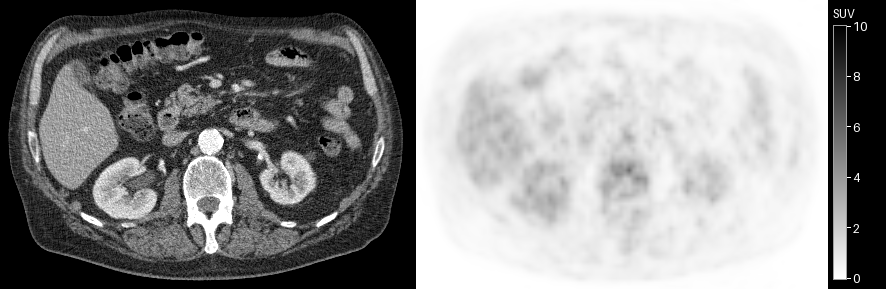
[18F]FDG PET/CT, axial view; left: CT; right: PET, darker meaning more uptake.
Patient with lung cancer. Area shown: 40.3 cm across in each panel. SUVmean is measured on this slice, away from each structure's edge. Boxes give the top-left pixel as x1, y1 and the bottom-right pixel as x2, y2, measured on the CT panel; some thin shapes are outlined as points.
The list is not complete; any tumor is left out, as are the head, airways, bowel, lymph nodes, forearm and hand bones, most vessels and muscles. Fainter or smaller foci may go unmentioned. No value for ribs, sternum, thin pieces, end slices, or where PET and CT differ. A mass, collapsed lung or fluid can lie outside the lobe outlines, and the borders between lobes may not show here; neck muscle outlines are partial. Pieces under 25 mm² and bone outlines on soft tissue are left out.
Abdominal level.
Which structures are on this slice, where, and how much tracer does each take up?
Anatomy and uptake:
- Gallbladder: x1=70 y1=62 x2=91 y2=85
- Left kidney: x1=260 y1=152 x2=314 y2=204; SUVmean about 2.0, similar to the liver
- Right kidney: x1=93 y1=157 x2=156 y2=218; SUVmean about 2.5, similar to the liver
- Liver: x1=39 y1=66 x2=118 y2=189; SUVmean about 2.2
- Pancreas: x1=177 y1=88 x2=216 y2=114; SUVmean about 1.6, below the liver
- Aorta: x1=198 y1=129 x2=223 y2=153; SUVmean about 2.2, similar to the liver
- Inferior vena cava: x1=163 y1=132 x2=185 y2=145
- Left deep back muscles: x1=219 y1=217 x2=288 y2=257; SUVmean about 0.8
- Right deep back muscles: x1=130 y1=224 x2=202 y2=258; SUVmean about 0.7
- Left psoas: x1=233 y1=165 x2=259 y2=207; SUVmean about 0.5
- Right psoas: x1=163 y1=172 x2=179 y2=210; SUVmean about 0.6
- Vertebrae (parts of two levels): x1=183 y1=157 x2=232 y2=225 and x1=195 y1=211 x2=223 y2=253; SUVmean about 3.0
- Right ribs: x1=29 y1=136 x2=37 y2=161 and x1=81 y1=212 x2=100 y2=225 and x1=123 y1=223 x2=132 y2=227
- Left ribs: x1=374 y1=138 x2=383 y2=165 and x1=317 y1=212 x2=336 y2=225 and x1=281 y1=222 x2=296 y2=227